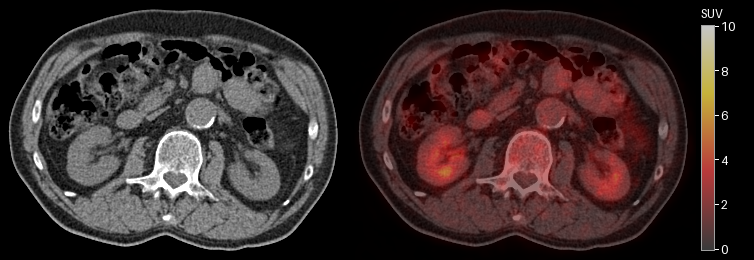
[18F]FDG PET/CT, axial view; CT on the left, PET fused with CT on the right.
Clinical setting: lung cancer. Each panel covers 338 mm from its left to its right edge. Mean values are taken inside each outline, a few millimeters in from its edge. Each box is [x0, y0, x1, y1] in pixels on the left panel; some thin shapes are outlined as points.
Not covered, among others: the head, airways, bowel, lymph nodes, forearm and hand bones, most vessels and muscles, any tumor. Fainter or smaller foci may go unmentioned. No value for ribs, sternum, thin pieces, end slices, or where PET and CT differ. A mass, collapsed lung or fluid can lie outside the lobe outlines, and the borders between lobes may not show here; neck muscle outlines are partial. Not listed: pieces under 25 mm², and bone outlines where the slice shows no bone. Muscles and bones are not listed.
The slice passes through the abdomen.
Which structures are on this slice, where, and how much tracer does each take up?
[{"structure": "left kidney", "location": "[229, 150, 280, 198]", "uptake": "SUVmean 2.8"}, {"structure": "right kidney", "location": "[67, 125, 118, 184]", "uptake": "SUVmean 3.0"}, {"structure": "liver", "location": "[47, 104, 51, 115]"}, {"structure": "pancreas", "location": "[138, 90, 168, 112]", "uptake": "SUVmean 1.8"}, {"structure": "aorta", "location": "[186, 98, 215, 127]", "uptake": "SUVmean 1.9"}, {"structure": "inferior vena cava", "location": "[147, 111, 158, 118]"}]
On PET there is increased uptake at [87, 166, 101, 177], in or next to the right kidney (peak SUV 5.3 in this picture).